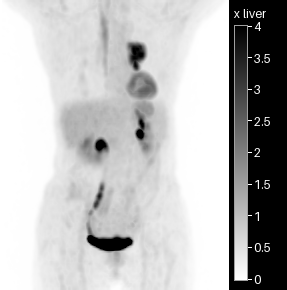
FDG PET of the trunk, maximum intensity projection, anterior view, shoulders to thighs, in inverted gray scale.
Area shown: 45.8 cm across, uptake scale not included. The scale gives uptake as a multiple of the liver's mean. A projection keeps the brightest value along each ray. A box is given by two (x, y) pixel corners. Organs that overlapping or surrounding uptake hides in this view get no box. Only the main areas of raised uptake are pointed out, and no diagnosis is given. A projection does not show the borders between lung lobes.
From top to bottom:
- Heart: (101, 62)-(157, 105); peak uptake 2.5 times the liver's mean
- Liver: (60, 99)-(142, 153); projected value about 1.1 x the liver's mean
- Left kidney: (130, 102)-(155, 163); peak above 4 times the liver's mean, the top of the scale
- Spleen: (135, 99)-(166, 140); projected value about 0.9 x the liver's mean
- Right kidney: (73, 133)-(101, 163); peak above 4 times the liver's mean, the top of the scale
- Urinary bladder: (86, 229)-(134, 253); peak above 4 times the liver's mean, the top of the scale
Increased uptake in the left lung field, in or next to the left lower lobe covers (125, 42)-(146, 71) (peak above 4 times the liver's mean, the top of the scale). Increased uptake over the right deep back muscles covers (100, 17)-(107, 50) (peak uptake 1.8 times the liver's mean).
Further increased uptake at (92, 184)-(103, 208) (peak uptake 3.7 times the liver's mean) lies outside the named organs, though on this projection it may overlap them.